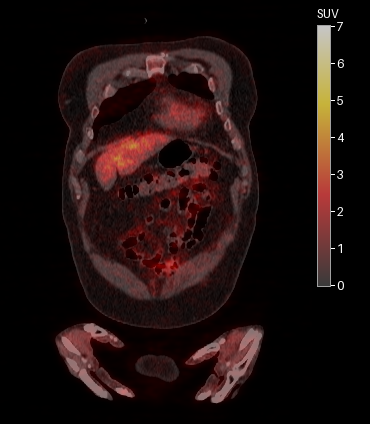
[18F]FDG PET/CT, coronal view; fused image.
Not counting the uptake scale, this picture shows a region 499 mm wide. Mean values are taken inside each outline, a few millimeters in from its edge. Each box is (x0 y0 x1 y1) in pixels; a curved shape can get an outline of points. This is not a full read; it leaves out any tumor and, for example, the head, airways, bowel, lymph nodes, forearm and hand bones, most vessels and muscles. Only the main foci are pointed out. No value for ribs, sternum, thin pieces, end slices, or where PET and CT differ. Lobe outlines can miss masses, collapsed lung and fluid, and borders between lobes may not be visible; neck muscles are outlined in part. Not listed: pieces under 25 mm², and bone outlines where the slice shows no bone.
The plane lies in the front part of the trunk.
Anatomy and uptake:
Liver: (94 135 174 190); SUVmean 2.3
Right middle lobe: outline 149,88 151,88 150,91 145,93 133,108 122,113 114,121 100,125 96,129 94,136 94,120 99,113 101,103 105,99 128,94 135,90 148,90; SUVmean 0.4, well below the liver
Left upper lobe: (169 73 213 98); SUVmean 0.2, well below the liver
Right upper lobe: outline 150,79 154,85 148,89 135,89 128,93 115,95 120,88 121,90 130,84 146,83
Stomach: (157 139 194 168); SUVmean 0.1, well below the liver
Right ventricle: (155 94 199 130); SUVmean 1.4, below the liver
Sternum: (146 53 164 76)
Right rib: (91 107 96 117)
Left ribs: (200 66 203 70) and (208 79 213 91) and (216 101 222 113) and (225 120 229 128) and (233 139 239 145)